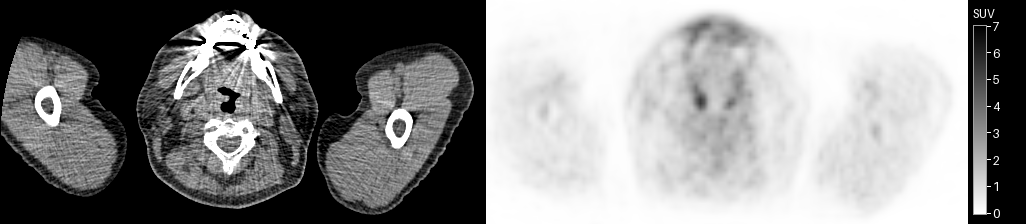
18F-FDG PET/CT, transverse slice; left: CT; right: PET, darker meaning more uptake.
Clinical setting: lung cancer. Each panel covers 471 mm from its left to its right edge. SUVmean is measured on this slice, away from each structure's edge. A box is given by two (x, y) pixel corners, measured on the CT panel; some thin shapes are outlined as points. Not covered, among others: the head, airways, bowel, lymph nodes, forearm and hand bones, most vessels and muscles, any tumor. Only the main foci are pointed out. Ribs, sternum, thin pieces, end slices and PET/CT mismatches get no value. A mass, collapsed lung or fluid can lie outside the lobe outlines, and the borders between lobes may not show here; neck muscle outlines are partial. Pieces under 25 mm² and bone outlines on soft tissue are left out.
Level of the upper cervical spine.
Anatomy and uptake:
Left humerus: (386, 108)-(411, 148); mean SUV 0.9
Right humerus: (35, 86)-(60, 125); mean SUV 0.9
Cervical vertebra: (204, 119)-(259, 173); mean SUV 2.3
A focus of increased uptake lies at the level of the upper neck, right of the midline, in front of the spine, at (209, 86)-(219, 109); SUV up to 5.4 here. Focal uptake at the level of the upper neck, over 4 cm in front of the spine, at (205, 22)-(224, 37): SUV up to 4.4 here. A focus of increased uptake lies at the level of the upper neck, over 4 cm in front of the spine, at (245, 28)-(249, 33); SUV up to 3.7 here.